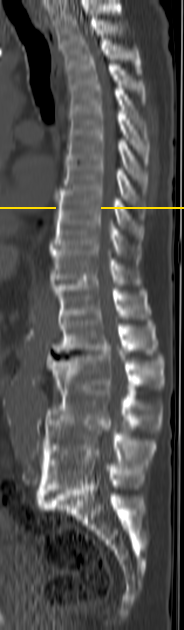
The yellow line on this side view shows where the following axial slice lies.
The line crosses the T9 vertebral body.
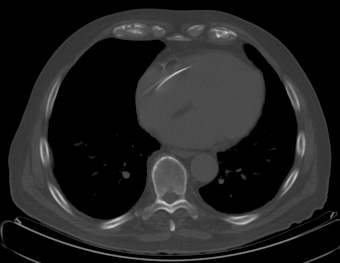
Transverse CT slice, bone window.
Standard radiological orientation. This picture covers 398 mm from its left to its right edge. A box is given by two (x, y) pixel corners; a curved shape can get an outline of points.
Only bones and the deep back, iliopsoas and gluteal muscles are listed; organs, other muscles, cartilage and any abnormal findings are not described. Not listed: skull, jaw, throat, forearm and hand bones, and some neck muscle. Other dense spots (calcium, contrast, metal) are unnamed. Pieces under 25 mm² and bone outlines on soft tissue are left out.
Part of T8 at (170, 221)-(174, 230). T9 vertebra at (141, 156)-(197, 219). The left 6th rib is at (286, 83)-(299, 110). Left 7th rib: (296, 132)-(305, 157). Left 8th rib: (280, 170)-(297, 196). Left 9th rib at (223, 214)-(257, 224). The right 6th rib is at (45, 79)-(58, 116). The right 7th rib is at (40, 139)-(49, 165). Right 8th rib at (49, 185)-(72, 214). The right 9th rib is at (100, 215)-(129, 228). Left deep back muscles at (176, 212)-(211, 231). The right deep back muscles are at (134, 213)-(167, 234).